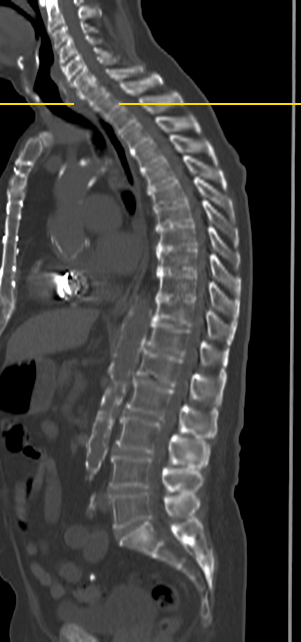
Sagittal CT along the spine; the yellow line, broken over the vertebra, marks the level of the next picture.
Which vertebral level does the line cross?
The slice is at T1.
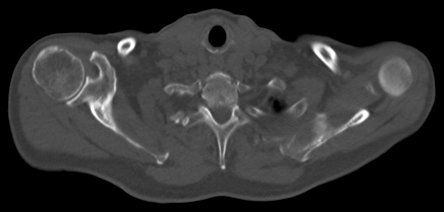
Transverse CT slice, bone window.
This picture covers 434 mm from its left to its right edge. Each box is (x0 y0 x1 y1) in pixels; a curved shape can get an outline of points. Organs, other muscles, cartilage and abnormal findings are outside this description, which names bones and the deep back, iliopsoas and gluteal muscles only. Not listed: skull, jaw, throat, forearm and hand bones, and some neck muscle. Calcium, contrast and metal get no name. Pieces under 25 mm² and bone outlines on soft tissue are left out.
Labeled structures:
- Part of C7: (207 72 230 80)
- T1 vertebra: (202 81 236 105)
- Part of T2: outline 231,104 236,104 253,125 242,123 233,129 224,149 224,168 220,168 219,144 214,130 206,122 185,126 182,121 204,106 217,123 224,124 231,117
- Left 1st rib: (267 79 284 88)
- Left 2nd rib: (287 98 306 117) and (247 108 264 115)
- Right 1st rib: (165 81 201 94)
- Right 2nd rib: (170 112 187 122)
- Left clavicle: (311 41 344 77)
- Right clavicle: (117 36 135 57)
- Left humerus: (376 56 412 97)
- Right humerus: (32 45 85 100)
- Left scapula: outline 359,108 370,113 363,122 346,129 317,152 301,159 300,151 312,136 305,131 307,127 309,130 317,128 323,120 334,126 340,125 and (358 79 378 95)
- Right scapula: outline 93,51 105,56 114,72 116,88 111,105 121,128 148,150 157,154 167,152 162,163 102,125 85,103 75,106 65,103 81,88 87,75 95,77 98,74 98,67 89,58
- Left deep back muscles: (230 127 256 166)
- Right deep back muscles: (184 124 215 162)